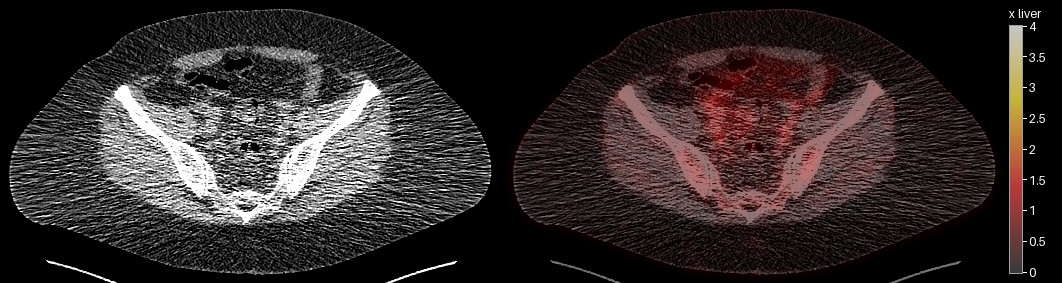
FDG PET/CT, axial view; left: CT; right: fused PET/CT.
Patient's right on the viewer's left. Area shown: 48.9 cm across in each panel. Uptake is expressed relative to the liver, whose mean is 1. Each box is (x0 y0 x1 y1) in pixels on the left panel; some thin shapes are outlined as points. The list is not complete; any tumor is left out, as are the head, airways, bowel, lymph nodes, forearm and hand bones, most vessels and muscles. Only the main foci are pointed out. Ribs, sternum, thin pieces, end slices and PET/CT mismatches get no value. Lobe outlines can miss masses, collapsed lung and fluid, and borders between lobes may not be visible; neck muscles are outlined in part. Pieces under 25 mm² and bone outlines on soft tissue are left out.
Pelvic level.
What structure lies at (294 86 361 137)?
Left iliopsoas muscle, about 0.3 x liver.
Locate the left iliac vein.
At (277 124 289 139).
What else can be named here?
Left gluteus minimus: (334 115 363 139)
Right gluteus medius: (99 116 176 177); about 0.3 x liver
Right gluteus maximus: outline 114,163 127,164 196,198 209,210 209,219 196,219 137,196 110,174 107,167; about 0.3 x liver
Right iliac artery: (197 121 207 132)
Left gluteus medius: (322 103 387 171); about 0.3 x liver
Left iliac artery: (284 116 292 125)
Left iliac bone: outline 365,81 370,81 380,94 364,106 356,119 323,144 312,172 293,196 288,174 290,153 349,112 361,99; about 0.6 x liver
Right paraspinal muscles: (220 212 238 220)
Right iliopsoas muscle: (137 96 193 140); about 0.3 x liver
Left gluteus maximus: outline 371,156 378,158 380,171 369,185 309,216 291,217 288,214 291,207 325,181; about 0.3 x liver
Sacrum: outline 287,155 290,194 281,198 278,208 265,208 244,222 236,212 214,206 213,197 205,194 202,156 212,169 219,192 229,197 233,192 250,189 266,197 276,188 274,183 277,182 280,163; about 0.6 x liver
Right iliac vein: (204 123 215 134)
Right iliac bone: outline 120,86 127,86 139,108 163,132 186,143 201,156 204,182 199,196 180,177 167,147 140,128 114,99 114,92; about 0.6 x liver
Right gluteus minimus: outline 114,104 121,107 140,129 158,141 162,149 123,128 114,112; about 0.3 x liver